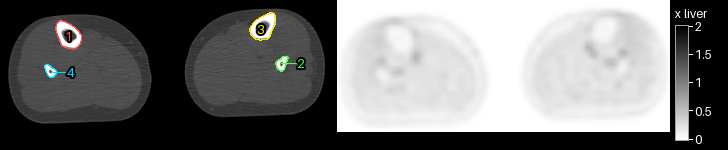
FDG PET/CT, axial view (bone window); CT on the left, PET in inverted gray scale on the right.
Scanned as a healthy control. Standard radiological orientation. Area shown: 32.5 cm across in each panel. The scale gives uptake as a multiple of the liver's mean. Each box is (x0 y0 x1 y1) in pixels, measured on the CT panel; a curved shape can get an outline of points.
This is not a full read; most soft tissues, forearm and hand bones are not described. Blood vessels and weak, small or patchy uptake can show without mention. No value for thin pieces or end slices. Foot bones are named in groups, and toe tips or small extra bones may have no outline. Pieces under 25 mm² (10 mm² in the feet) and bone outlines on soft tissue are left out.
The slice passes through the lower legs.
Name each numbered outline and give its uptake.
1: right tibia, mean uptake 0.1 times the liver's
2: left fibula
3: left tibia, mean uptake 0.1 times the liver's
4: right fibula